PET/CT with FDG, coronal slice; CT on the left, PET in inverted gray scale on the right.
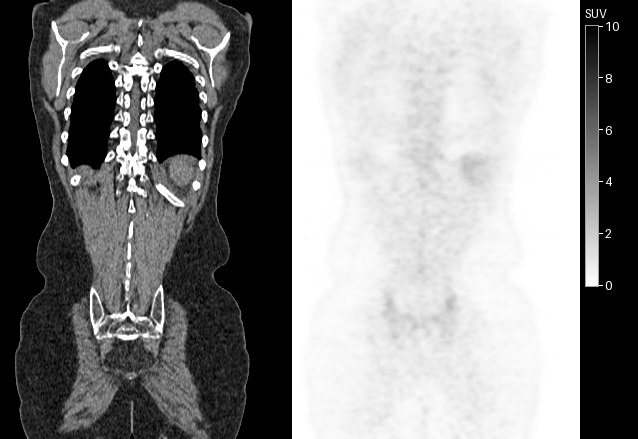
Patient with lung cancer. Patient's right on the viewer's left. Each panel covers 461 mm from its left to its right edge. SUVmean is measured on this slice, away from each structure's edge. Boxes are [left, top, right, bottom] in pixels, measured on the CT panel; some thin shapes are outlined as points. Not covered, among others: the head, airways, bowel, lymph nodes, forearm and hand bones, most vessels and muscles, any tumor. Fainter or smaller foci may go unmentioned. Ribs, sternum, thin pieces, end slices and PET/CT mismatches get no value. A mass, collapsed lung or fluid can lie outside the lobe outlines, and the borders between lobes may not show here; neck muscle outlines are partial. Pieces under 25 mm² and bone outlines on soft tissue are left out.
The plane lies in the back part of the trunk.
Structures:
- Left lower lobe: [154, 62, 200, 160]; SUVmean about 0.6
- Right lower lobe: [66, 60, 115, 164]; SUVmean about 0.7
- Spleen: [170, 156, 192, 183]; SUVmean about 2.1
- Left deep back muscles: [131, 184, 178, 314] and [142, 24, 163, 59]; SUVmean about 1.0
- Right deep back muscles: [77, 173, 128, 312] and [114, 24, 134, 61]; SUVmean about 0.9
- Left gluteus maximus: [144, 300, 199, 429]; SUVmean about 0.7
- Right gluteus maximus: [65, 298, 115, 429]; SUVmean about 0.7
- Left ilium: [151, 285, 163, 331]; SUVmean about 2.0
- Right ilium: [90, 287, 103, 325]; SUVmean about 1.8
- Sacrum: [96, 304, 158, 339]; SUVmean about 1.4
- Left scapula: outline 226,34 228,34 228,38 223,48 215,53 211,60 212,83 209,72 210,54 202,48 198,48 194,39 203,47 214,49 220,44
- Right scapula: outline 52,21 60,39 69,38 75,41 82,34 86,34 82,39 83,42 66,41 57,93 62,49 52,29
- Vertebrae (parts of 16 levels): [139, 21, 141, 25] and [139, 36, 141, 40] and [137, 41, 141, 46] and [114, 47, 119, 52] and [154, 49, 161, 57] and [131, 53, 146, 65] and [118, 66, 153, 82] and [123, 79, 132, 91] and [140, 79, 148, 91] and [124, 96, 129, 108] and [140, 99, 144, 108] and [123, 113, 129, 127] and [139, 114, 144, 125] and [117, 129, 130, 153] and [137, 129, 146, 149] and [116, 148, 146, 173] and [140, 167, 147, 181] and [117, 171, 122, 179] and [127, 178, 141, 192] and [116, 189, 120, 194] and [142, 189, 145, 196] and [128, 199, 134, 211] and [129, 221, 132, 237] and [127, 242, 130, 258] and [126, 263, 129, 277] and [125, 281, 128, 290]; SUVmean about 1.5
- Right ribs: outline 109,45 112,45 113,47 110,52 90,53 81,59 80,57 81,54 88,49 108,47 and [109, 62, 118, 68] and [72, 68, 81, 78] and [115, 75, 122, 87] and [67, 88, 73, 98] and [117, 92, 122, 104] and [64, 109, 70, 119] and [115, 111, 122, 121] and [110, 128, 117, 136] and [62, 131, 67, 142] and [105, 152, 113, 160] and [62, 154, 67, 164] and [71, 174, 79, 185]
- Left ribs: outline 164,51 175,51 176,53 185,54 195,60 197,67 194,67 188,61 168,55 167,53 164,53 and [153, 64, 160, 72] and [196, 77, 203, 85] and [148, 79, 154, 89] and [200, 92, 205, 102] and [146, 94, 152, 106] and [201, 111, 206, 123] and [146, 113, 152, 121] and [146, 131, 153, 138] and [203, 135, 207, 145] and [149, 154, 155, 160] and [198, 159, 204, 168] and [193, 180, 199, 188] and outline 158,184 172,193 174,197 183,203 183,205 170,202 157,188